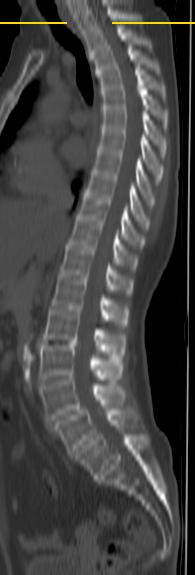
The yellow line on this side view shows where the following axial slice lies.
Level: T1.
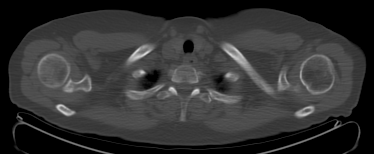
CT, axial slice, bone window.
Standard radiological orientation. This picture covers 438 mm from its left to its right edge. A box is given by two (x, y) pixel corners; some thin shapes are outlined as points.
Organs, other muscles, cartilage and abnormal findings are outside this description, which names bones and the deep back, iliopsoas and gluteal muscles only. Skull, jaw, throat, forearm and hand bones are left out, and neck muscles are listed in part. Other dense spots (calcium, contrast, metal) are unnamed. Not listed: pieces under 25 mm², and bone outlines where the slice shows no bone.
The T1 vertebra is at (171, 65)-(197, 83) and (180, 109)-(184, 120). Part of T2 at (157, 87)-(176, 98) and (192, 89)-(210, 102). Left 1st rib: (224, 72)-(238, 81). Left 2nd rib: (206, 88)-(239, 102). Right 1st rib at (132, 70)-(145, 78). Right 2nd rib at (126, 83)-(166, 98). The left clavicle is at outline (226, 43) (233, 46) (258, 76) (278, 93) (270, 93) (261, 87) (223, 48). The right clavicle is at (127, 44)-(152, 64). Left humerus: (299, 55)-(334, 94). Right humerus: (37, 53)-(70, 88). The left scapula is at (276, 70)-(302, 94) and (296, 106)-(314, 116). The right scapula is at (60, 75)-(91, 92) and (56, 104)-(73, 115). Left deep back muscles at (188, 99)-(209, 118). Right deep back muscles: (156, 98)-(178, 116).